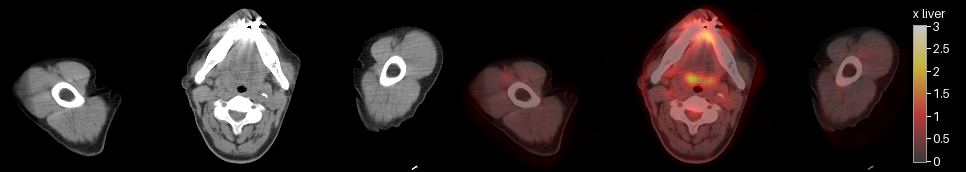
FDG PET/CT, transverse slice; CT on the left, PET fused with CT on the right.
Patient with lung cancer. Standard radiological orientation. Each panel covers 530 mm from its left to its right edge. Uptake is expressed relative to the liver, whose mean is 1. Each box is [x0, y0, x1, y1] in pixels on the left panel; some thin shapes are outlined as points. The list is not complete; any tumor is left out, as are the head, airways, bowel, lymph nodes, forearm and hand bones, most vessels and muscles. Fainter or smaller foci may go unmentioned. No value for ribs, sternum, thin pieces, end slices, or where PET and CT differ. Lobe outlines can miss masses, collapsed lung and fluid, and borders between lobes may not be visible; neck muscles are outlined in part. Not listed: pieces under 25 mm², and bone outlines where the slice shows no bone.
Level of the middle cervical spine.
| Structure | Location | Uptake |
|---|---|---|
| left humerus | [380, 56, 405, 85] | mean uptake 0.3 times the liver's |
| right humerus | [52, 82, 83, 107] | mean uptake 0.2 times the liver's |
| cervical vertebra | [214, 96, 263, 133] | mean uptake 0.7 times the liver's |
There is a focus of increased uptake at the level of the middle of the neck, near the midline, in front of the spine (peak uptake 2.2 times the liver's mean), at [229, 73, 257, 84]. A focus of increased uptake lies at the level of the middle of the neck, over 4 cm in front of the spine, at [240, 29, 257, 44]; peak uptake 1.9 times the liver's mean.